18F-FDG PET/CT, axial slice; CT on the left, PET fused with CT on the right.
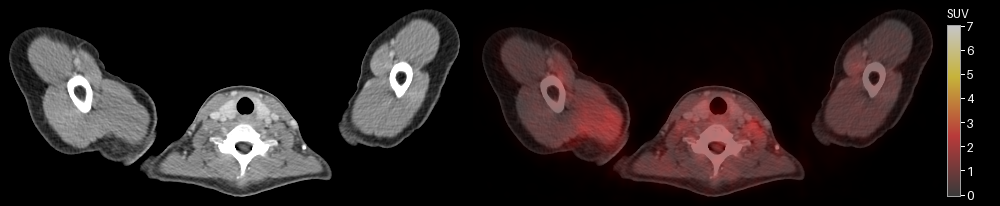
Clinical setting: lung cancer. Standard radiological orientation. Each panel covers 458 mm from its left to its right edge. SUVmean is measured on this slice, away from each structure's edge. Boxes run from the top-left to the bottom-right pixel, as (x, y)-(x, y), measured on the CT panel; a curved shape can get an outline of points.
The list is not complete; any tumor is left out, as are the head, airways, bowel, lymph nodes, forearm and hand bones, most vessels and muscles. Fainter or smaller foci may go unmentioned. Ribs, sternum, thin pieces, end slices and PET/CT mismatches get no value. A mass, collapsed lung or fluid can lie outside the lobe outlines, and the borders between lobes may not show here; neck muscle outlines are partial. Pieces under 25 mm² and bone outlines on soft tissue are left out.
Lower neck.
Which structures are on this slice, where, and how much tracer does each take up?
The left thyroid lobe is at (255, 100)-(269, 118). The right thyroid lobe is at (220, 100)-(234, 118). Left deep back muscles (part) (250, 158)-(275, 177): SUVmean about 0.9. Right deep back muscles (part), (208, 155)-(237, 176), SUVmean about 0.7. Left humerus, (390, 60)-(412, 96), SUVmean about 0.6. Right humerus, (67, 73)-(91, 111), SUVmean about 0.8. Cervical vertebra: outline (238, 126) (251, 128) (260, 141) (277, 142) (255, 154) (243, 169) (232, 153) (222, 151) (210, 139) (226, 140).